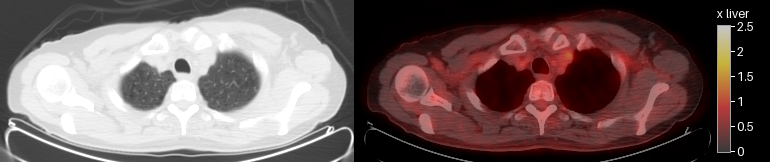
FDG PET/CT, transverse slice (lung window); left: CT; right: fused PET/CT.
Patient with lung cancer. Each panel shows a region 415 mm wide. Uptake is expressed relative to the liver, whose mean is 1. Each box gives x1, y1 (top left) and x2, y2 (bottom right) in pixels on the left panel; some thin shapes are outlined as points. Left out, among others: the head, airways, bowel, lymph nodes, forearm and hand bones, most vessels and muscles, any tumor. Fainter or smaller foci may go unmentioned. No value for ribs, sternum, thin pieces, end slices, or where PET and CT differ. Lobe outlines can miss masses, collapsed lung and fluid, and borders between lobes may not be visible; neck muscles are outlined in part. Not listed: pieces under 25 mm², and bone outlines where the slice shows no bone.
Lower neck and top of the chest.
| Structure | Location | Uptake |
|---|---|---|
| left upper lobe | x1=197 y1=50 x2=260 y2=112 | mean uptake 0.3 times the liver's |
| right upper lobe | x1=119 y1=62 x2=176 y2=111 | mean uptake 0.3 times the liver's |
| left deep back muscles | x1=188 y1=115 x2=211 y2=134 | mean uptake 0.5 times the liver's |
| right deep back muscles | x1=155 y1=114 x2=179 y2=133 | mean uptake 0.4 times the liver's |
| left clavicle | x1=194 y1=34 x2=211 y2=49 | mean uptake 0.5 times the liver's |
| right clavicle | x1=140 y1=35 x2=167 y2=54 | mean uptake 0.5 times the liver's |
| right humerus | x1=37 y1=66 x2=72 y2=102 | mean uptake 0.4 times the liver's |
| left scapula | outline 301,82 310,87 297,98 286,132 279,132 281,122 278,119 244,126 244,122 281,112 287,105 294,86 | - |
| right scapula | x1=61 y1=87 x2=92 y2=110 and x1=61 y1=114 x2=75 y2=132 | mean uptake 0.6 times the liver's |
| sternum | x1=185 y1=28 x2=198 y2=40 | - |
| vertebrae (parts of two levels) | x1=171 y1=81 x2=195 y2=100 and outline 169,106 181,112 185,112 196,106 198,108 187,118 183,134 181,121 169,110 and x1=157 y1=113 x2=164 y2=119 and x1=202 y1=114 x2=209 y2=120 | mean uptake 0.8 times the liver's |
| right ribs | x1=121 y1=57 x2=137 y2=73 and x1=111 y1=93 x2=124 y2=109 | - |
| left ribs | x1=220 y1=36 x2=233 y2=50 and x1=253 y1=54 x2=267 y2=79 and x1=213 y1=113 x2=228 y2=120 | - |